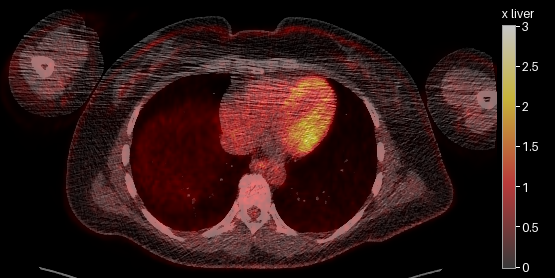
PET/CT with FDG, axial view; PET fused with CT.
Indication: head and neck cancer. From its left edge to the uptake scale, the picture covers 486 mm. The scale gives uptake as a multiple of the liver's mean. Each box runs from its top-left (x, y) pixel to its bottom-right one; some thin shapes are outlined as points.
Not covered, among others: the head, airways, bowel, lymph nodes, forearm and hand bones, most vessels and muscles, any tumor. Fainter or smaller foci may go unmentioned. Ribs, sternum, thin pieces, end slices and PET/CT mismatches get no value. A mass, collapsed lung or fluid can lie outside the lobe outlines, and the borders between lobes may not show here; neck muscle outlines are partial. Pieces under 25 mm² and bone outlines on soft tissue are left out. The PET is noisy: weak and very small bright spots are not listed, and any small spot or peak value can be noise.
Chest.
The left lower lobe is at (272, 138) to (374, 233), mean uptake 0.2 times the liver's. Right lower lobe, (129, 138) to (246, 231), mean uptake 0.4 times the liver's. The right middle lobe is at (132, 75) to (229, 147), mean uptake 0.3 times the liver's. The left upper lobe is at (324, 80) to (372, 140), mean uptake 0.2 times the liver's. Myocardium outline (310, 79) (326, 82) (332, 88) (335, 95) (332, 123) (312, 151) (303, 155) (284, 154) (279, 148) (283, 150) (306, 144) (318, 134) (327, 117) (330, 104) (327, 91) (321, 86) (307, 87) (296, 96) (273, 128) (272, 144) (265, 138) (265, 124) (274, 110) (291, 91): mean uptake 1.1 times the liver's. The right atrium is at (220, 102) to (260, 147), mean uptake 0.9 times the liver's. The left ventricle is at (273, 87) to (329, 149), mean uptake 1.3 times the liver's. Right ventricle, (233, 78) to (309, 127), mean uptake 0.8 times the liver's. The aorta is at (264, 166) to (285, 188), mean uptake 0.8 times the liver's. Inferior vena cava: (220, 138) to (249, 154). Left deep back muscles, (257, 227) to (300, 251), mean uptake 0.3 times the liver's. Right deep back muscles (211, 226) to (250, 249): mean uptake 0.3 times the liver's. The left humerus is at (476, 90) to (496, 108), mean uptake 0.3 times the liver's. Right humerus (31, 56) to (54, 77): mean uptake 0.5 times the liver's. Sternum at (249, 63) to (263, 73). Vertebrae (parts of two levels) (238, 175) to (269, 218) and (247, 222) to (262, 232): mean uptake 0.8 times the liver's. Right ribs: (128, 106) to (139, 133) and (122, 143) to (129, 163) and (125, 173) to (135, 195) and outline (235, 202) (238, 205) (238, 210) (225, 230) (213, 235) (204, 235) (227, 215) and (142, 209) to (182, 239). The left ribs are at (365, 101) to (378, 125) and (377, 142) to (383, 158) and (372, 172) to (381, 193) and (269, 204) to (296, 235) and (317, 209) to (363, 242).